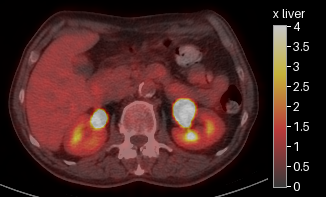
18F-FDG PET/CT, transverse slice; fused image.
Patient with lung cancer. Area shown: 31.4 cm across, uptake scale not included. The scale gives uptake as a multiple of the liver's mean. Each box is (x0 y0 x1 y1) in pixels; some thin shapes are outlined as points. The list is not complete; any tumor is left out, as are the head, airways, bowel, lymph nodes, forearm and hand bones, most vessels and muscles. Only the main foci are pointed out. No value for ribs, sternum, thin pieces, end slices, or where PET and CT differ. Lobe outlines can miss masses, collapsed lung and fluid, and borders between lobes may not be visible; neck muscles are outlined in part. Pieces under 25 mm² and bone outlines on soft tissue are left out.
Abdomen.
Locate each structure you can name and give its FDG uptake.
The gallbladder is at (72 54 90 74), mean uptake 0.7 times the liver's. Left kidney, (172 108 224 149), mean uptake 1.7 times the liver's. Right kidney (64 114 105 155): mean uptake 1.7 times the liver's. Liver, (26 29 99 150), here 1.0 times the whole liver's mean. Pancreas (101 67 128 89): mean uptake 0.8 times the liver's. Stomach at (159 33 180 45). Aorta, (138 79 155 95), mean uptake 0.8 times the liver's. The inferior vena cava is at (112 87 130 100). Left deep back muscles (146 152 204 177): mean uptake 0.5 times the liver's. Right deep back muscles (79 156 132 177): mean uptake 0.4 times the liver's. The left psoas is at (159 119 167 140). Right psoas: (110 124 118 141). Vertebrae (parts of two levels), outline 135,101 151,105 155,120 153,139 171,150 159,147 158,155 154,156 151,148 145,145 148,137 142,133 132,134 128,138 131,146 124,156 118,157 117,146 108,150 125,140 119,124 124,108 and (142 148 150 156) and (125 149 135 157) and (135 166 142 174), mean uptake 0.8 times the liver's. The right ribs are at (29 55 33 62) and (19 90 23 102) and (30 136 38 146) and (64 161 74 164). The left ribs are at (237 68 243 79) and (242 113 247 124) and (217 149 225 155).
On PET there is increased uptake at (172 98 198 142) and (207 122 213 133), in or next to the left kidney (highest among them: peak above 4 times the liver's mean, the top of the scale). Increased uptake in or close to the right kidney lies at (72 126 81 143) and (90 108 107 130); brightest of these: peak above 4 times the liver's mean, the top of the scale.